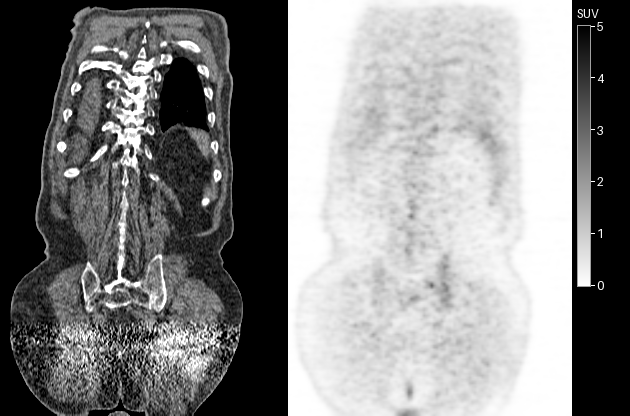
[18F]FDG PET/CT, coronal view; CT on the left, PET in inverted gray scale on the right.
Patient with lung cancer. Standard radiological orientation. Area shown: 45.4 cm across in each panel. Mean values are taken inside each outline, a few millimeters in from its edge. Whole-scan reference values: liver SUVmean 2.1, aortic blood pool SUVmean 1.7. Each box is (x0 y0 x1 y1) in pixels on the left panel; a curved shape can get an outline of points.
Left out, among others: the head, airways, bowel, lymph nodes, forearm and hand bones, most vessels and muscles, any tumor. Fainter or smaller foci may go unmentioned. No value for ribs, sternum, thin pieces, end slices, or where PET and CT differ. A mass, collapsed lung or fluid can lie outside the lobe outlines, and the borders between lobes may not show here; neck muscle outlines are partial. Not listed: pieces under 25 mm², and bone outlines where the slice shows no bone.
The plane lies in the back part of the trunk.
On this slice:
Left lower lobe: (159 56 207 132); SUVmean 1.0, below the liver
Spleen: (189 131 210 158); SUVmean 1.6, below the liver
Left deep back muscles: (126 172 168 274) and (147 26 168 55); SUVmean 0.7
Right deep back muscles: (73 163 119 282) and (118 26 141 61) and (124 62 127 65); SUVmean 0.7
Left gluteus maximus: (129 281 221 411); SUVmean 0.8
Right gluteus maximus: (50 264 107 402); SUVmean 0.7
Left gluteus medius: (164 253 189 291); SUVmean 0.5
Left ilium: (145 253 166 308); SUVmean 1.7
Right ilium: (81 260 97 297); SUVmean 1.2
Sacrum: outline 118,268 121,268 119,274 130,283 140,281 141,288 150,296 150,308 146,304 140,303 136,289 133,286 127,286 120,280 113,284 111,288 126,290 131,298 128,303 116,304 115,306 96,303 91,307 91,310 87,310 87,302 92,299 97,290 99,289 103,292 106,289 104,285 108,285 117,278; SUVmean 1.1
Vertebrae (parts of 14 levels): (146 22 149 27) and (142 37 145 42) and (137 47 145 57) and (120 52 127 59) and (132 58 158 72) and (118 73 152 89) and (116 86 147 106) and (113 107 145 125) and (111 126 145 145) and (111 142 117 153) and (115 144 139 166) and (112 161 115 168) and (134 163 138 173) and (122 169 127 185) and (120 191 127 211) and (118 212 124 226) and (120 227 124 243) and (118 245 123 259); SUVmean 1.3
Right ribs: (92 45 117 51) and (78 62 95 74) and (100 62 120 74) and (107 81 118 89) and (71 82 78 95) and (107 101 115 108) and (63 109 70 121) and (103 122 111 130) and (57 142 64 153) and (94 146 105 158) and (64 169 77 177)
Left ribs: (174 41 199 51) and (160 54 171 63) and (198 66 208 78) and (154 71 160 81) and (205 88 212 100) and (150 90 155 96) and (148 109 152 115) and (209 112 215 126) and (146 126 153 134) and (212 142 217 153) and (145 150 150 158) and (214 171 220 181) and (148 172 156 179) and (203 199 209 205)